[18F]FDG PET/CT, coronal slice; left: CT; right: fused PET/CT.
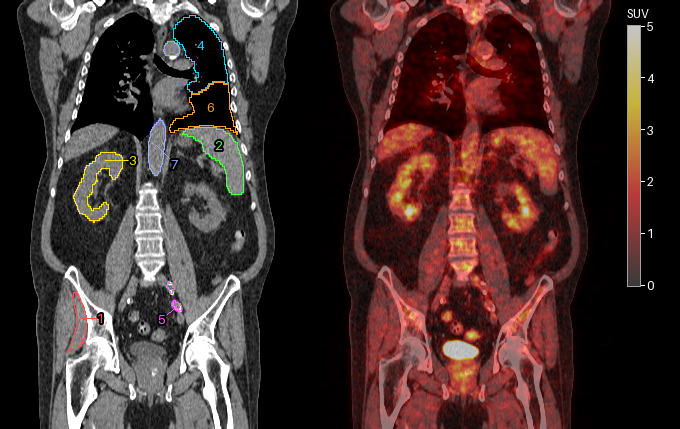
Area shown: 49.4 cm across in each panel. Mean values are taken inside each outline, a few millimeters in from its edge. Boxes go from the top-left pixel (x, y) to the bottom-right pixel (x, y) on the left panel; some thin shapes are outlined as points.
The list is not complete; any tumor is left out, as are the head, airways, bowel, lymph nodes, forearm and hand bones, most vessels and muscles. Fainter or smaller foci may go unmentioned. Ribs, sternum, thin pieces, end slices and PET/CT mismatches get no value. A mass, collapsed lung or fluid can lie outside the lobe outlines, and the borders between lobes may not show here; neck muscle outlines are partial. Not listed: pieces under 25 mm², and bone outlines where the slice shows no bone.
The plane lies in the middle of the trunk.
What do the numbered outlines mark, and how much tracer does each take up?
1: right gluteus minimus, SUVmean 1.1
2: spleen, SUVmean 2.0
3: right kidney, SUVmean 2.6
4: left upper lobe, SUVmean 0.7
5: left iliac artery
6: left lower lobe, SUVmean 0.5
7: aorta, SUVmean 1.8
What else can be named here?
Left adrenal gland: (176, 150) to (186, 156)
Urinary bladder: (130, 341) to (164, 359); peak above SUV 5, the top of the scale
Left kidney: (184, 182) to (224, 231); SUVmean 2.6
Liver: (65, 124) to (117, 160); SUVmean 2.0
Right lower lobe: (71, 67) to (151, 140); SUVmean 0.6
Right upper lobe: (90, 13) to (152, 72); SUVmean 0.6
Pancreas: (212, 169) to (218, 175)
Stomach: (177, 135) to (191, 145)
Left atrium: (154, 82) to (174, 104); SUVmean 1.5
Left iliac vein: (156, 272) to (166, 286)
Left external iliac vein: (176, 313) to (183, 323)
Right iliac vein: outline (131, 275) (135, 275) (136, 277) (135, 284) (125, 302) (124, 308) (120, 310) (118, 305); SUVmean 1.4
Portal and splenic vein: (210, 161) to (219, 169)
Pulmonary artery: (173, 60) to (188, 72); SUVmean 1.7
Left gluteus medius: (230, 292) to (242, 349); SUVmean 1.1
Right gluteus medius: (54, 281) to (73, 361); SUVmean 1.1
Left gluteus minimus: (217, 300) to (231, 353); SUVmean 1.3
Left iliopsoas: outline (167, 212) (174, 217) (188, 251) (196, 297) (200, 298) (203, 294) (208, 294) (224, 281) (223, 289) (215, 301) (192, 321) (187, 321) (184, 307) (175, 291) (172, 277) (170, 276) (164, 226) (164, 215); SUVmean 1.0
Right iliopsoas: outline (128, 210) (132, 219) (130, 263) (124, 282) (114, 298) (111, 310) (105, 310) (88, 297) (82, 286) (82, 281) (83, 279) (95, 290) (103, 290) (107, 286) (106, 268) (109, 251) (112, 248) (123, 217); SUVmean 1.1
Left ilium and acetabulum: outline (231, 274) (237, 277) (238, 287) (225, 300) (216, 317) (213, 326) (214, 342) (211, 346) (198, 344) (193, 347) (188, 352) (188, 362) (184, 372) (180, 372) (181, 352) (187, 328) (216, 301); SUVmean 1.5
Left inferior pubic (ischiopubic) ramus: (165, 384) to (171, 402)
Right ilium and acetabulum: outline (69, 266) (74, 266) (80, 286) (87, 297) (111, 317) (111, 331) (113, 332) (117, 354) (118, 372) (106, 368) (109, 354) (104, 347) (97, 344) (88, 344) (87, 342) (87, 315) (76, 288) (65, 276); SUVmean 1.4
Right inferior pubic (ischiopubic) ramus: (129, 384) to (135, 398)
Left clavicle: (208, 0) to (215, 3)
Right clavicle: (92, 0) to (103, 5)
Left femur: (185, 343) to (232, 428); SUVmean 0.8
Right femur: (66, 343) to (111, 428); SUVmean 0.7
Left humerus: (241, 0) to (268, 18); SUVmean 0.6
Right humerus: (49, 0) to (74, 20); SUVmean 0.5
Right scapula: outline (86, 2) (93, 2) (94, 10) (92, 12) (83, 10) (71, 29) (61, 27) (60, 22) (68, 21) (75, 7) (82, 6); SUVmean 1.2
Vertebrae (parts of six levels): (133, 0) to (171, 20) and (170, 0) to (176, 3) and (154, 19) to (164, 23) and (136, 189) to (157, 209) and (135, 214) to (161, 233) and (135, 236) to (163, 256) and (138, 260) to (163, 278); SUVmean 2.3
Right ribs: (104, 19) to (113, 27) and (93, 37) to (96, 44) and (84, 52) to (89, 63) and (81, 66) to (86, 76) and (79, 81) to (83, 89) and (76, 96) to (80, 104) and (72, 111) to (76, 119) and (65, 131) to (69, 141) and (58, 157) to (61, 168) and (50, 189) to (53, 196)
Left ribs: (175, 2) to (197, 12) and (210, 24) to (218, 31) and (224, 43) to (227, 50) and (227, 60) to (231, 68) and (230, 73) to (233, 81) and (231, 88) to (235, 96) and (230, 101) to (235, 111) and (236, 120) to (239, 132) and (241, 144) to (246, 153) and (246, 170) to (249, 179) and (252, 202) to (254, 209)
On PET there is increased uptake at (206, 199) to (210, 201) and (208, 208) to (214, 214), in or next to the left kidney (highest among them: peak above SUV 5, the top of the scale). Increased uptake in or close to the right kidney lies at (83, 193) to (86, 199) and (92, 206) to (99, 214); brightest of these: peak above SUV 5, the top of the scale.
There is increased uptake outside the named organs at (155, 333) to (158, 336) (peak SUV 4.4 in this picture).